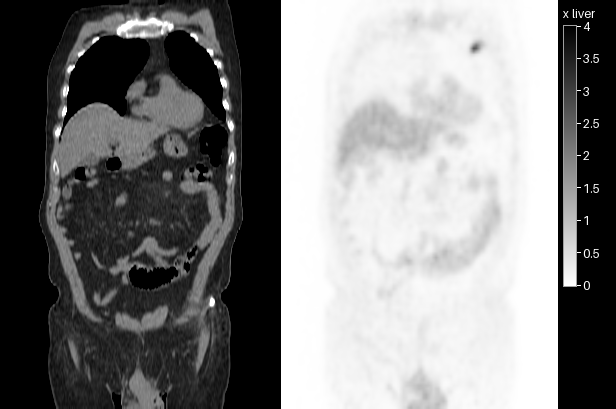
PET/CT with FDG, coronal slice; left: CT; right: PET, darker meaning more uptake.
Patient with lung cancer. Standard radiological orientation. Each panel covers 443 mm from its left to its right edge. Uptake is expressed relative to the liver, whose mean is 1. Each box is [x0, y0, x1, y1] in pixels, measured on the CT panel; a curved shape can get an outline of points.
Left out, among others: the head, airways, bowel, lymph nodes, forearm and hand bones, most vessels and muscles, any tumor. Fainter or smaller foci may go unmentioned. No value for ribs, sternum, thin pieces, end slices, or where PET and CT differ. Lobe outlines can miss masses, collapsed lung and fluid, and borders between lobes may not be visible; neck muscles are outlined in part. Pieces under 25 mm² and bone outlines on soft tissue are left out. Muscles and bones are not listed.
The plane lies in the front part of the trunk.
Outlined structures:
- Gallbladder: [79, 153, 98, 164]; about 0.6 x liver
- Liver: [59, 103, 168, 177]; here 1.0 times the whole liver's mean
- Lower lobe of the right lung: [64, 109, 74, 124]
- Middle lobe of the right lung: [67, 78, 129, 115]; about 0.2 x liver
- Upper lobe of the left lung: [165, 31, 225, 118]; about 0.1 x liver
- Upper lobe of the right lung: [70, 37, 148, 80]; about 0.2 x liver
- Stomach with its contents: [163, 134, 187, 158] and [121, 144, 154, 168]; about 0.5 x liver
- Heart muscle: [173, 91, 204, 124]
- Right atrium: [125, 81, 144, 115]; about 0.6 x liver
- Left ventricle: [182, 97, 199, 118]; about 0.6 x liver
- Right ventricle: [144, 78, 188, 127]; about 0.7 x liver
- Portal or splenic vein: [114, 140, 116, 143]
There is a focus of increased uptake in the left lung field, in or next to the upper lobe of the left lung (up to 2.6 x liver), at [190, 44, 198, 52].